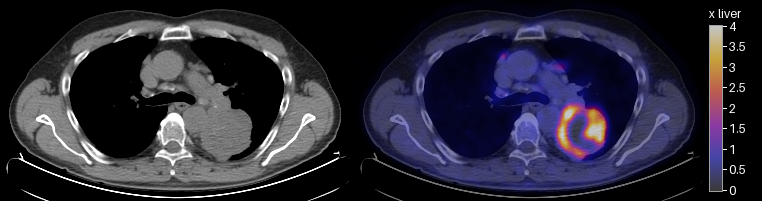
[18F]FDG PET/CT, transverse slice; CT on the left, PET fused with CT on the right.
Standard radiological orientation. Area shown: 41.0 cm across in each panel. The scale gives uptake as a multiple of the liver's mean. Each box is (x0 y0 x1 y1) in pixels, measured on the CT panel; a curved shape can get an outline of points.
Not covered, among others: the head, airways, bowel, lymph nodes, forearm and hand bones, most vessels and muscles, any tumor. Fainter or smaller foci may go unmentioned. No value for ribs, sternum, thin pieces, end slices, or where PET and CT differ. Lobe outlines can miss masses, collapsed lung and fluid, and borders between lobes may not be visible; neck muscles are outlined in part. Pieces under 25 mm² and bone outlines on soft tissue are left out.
The slice passes through the chest.
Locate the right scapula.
Outline 41,115 46,115 51,120 55,133 69,148 85,155 90,162 65,147 54,134 49,124 37,120 37,117.
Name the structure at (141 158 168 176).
Right deep back muscles, mean uptake 0.4 times the liver's.
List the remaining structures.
Right ribs: (115 31 130 42) and (75 51 87 63) and (63 77 69 94) and (68 111 78 130) and (82 143 107 163)
Vertebra: (156 119 191 163)
Right upper lobe: (70 37 155 140); mean uptake 0.2 times the liver's
Left scapula: outline 306,114 310,114 314,118 300,129 291,142 283,149 274,153 263,164 272,151 285,145 296,134 301,125 302,118
Aorta: (154 51 182 78) and (183 106 208 132); mean uptake 0.6 times the liver's
Pulmonary artery: (189 74 219 105); mean uptake 0.6 times the liver's
Left ribs: (223 33 233 39) and (264 51 277 61) and (283 69 290 82) and (280 96 288 115) and (255 130 276 157)
Left lower lobe: outline 256,116 273,120 263,140 243,158 229,159 231,155 238,154 249,146 252,119
Sternum: (161 26 191 40)
Right lower lobe: (92 106 167 158); mean uptake 0.3 times the liver's
Left upper lobe: (192 38 283 119); mean uptake 0.3 times the liver's
Left deep back muscles: (177 159 205 177); mean uptake 0.5 times the liver's
An area of increased uptake lies in the chest, left of the midline, next to the left lower lobe and the left upper lobe, covering (202 103 253 158); peak over 4 x liver, where the scale ends.